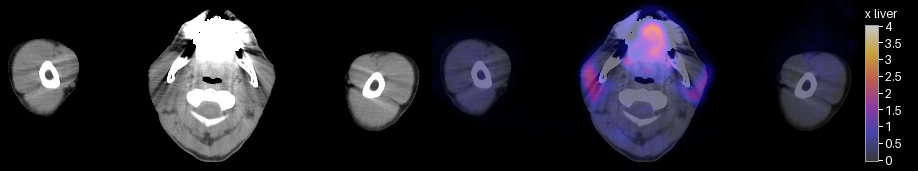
FDG PET/CT, axial slice; CT on the left, PET fused with CT on the right.
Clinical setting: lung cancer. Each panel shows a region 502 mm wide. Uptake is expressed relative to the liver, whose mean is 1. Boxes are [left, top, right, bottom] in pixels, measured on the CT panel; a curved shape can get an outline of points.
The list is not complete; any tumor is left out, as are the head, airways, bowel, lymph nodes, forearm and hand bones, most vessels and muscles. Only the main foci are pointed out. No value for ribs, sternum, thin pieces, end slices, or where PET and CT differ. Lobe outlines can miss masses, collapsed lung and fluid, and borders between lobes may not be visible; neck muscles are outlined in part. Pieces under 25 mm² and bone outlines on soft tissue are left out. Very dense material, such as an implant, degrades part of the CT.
Level of the upper cervical spine.
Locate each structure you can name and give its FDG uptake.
[{"structure": "left humerus", "location": "[363, 72, 384, 97]", "uptake": "about 0.2 x liver"}, {"structure": "right humerus", "location": "[39, 61, 59, 87]", "uptake": "about 0.4 x liver"}, {"structure": "cervical vertebrae (parts of two levels)", "location": "[190, 89, 231, 108] and [187, 93, 192, 102] and [229, 98, 233, 106]"}]
There is a focus of increased uptake at the level of the upper neck, over 4 cm in front of the spine (up to 2.5 x liver), at [209, 22, 233, 59]. A focus of increased uptake lies at the level of the upper neck, far right of the midline, at [152, 63, 169, 100]; up to 2.0 x liver. Focal uptake at the level of the upper neck, far left of the midline, at [258, 92, 266, 97]: up to 1.5 x liver.